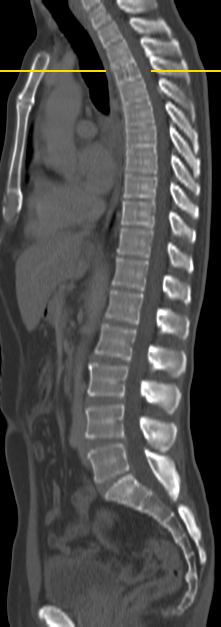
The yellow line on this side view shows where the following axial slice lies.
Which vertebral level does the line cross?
The slice is at T4.
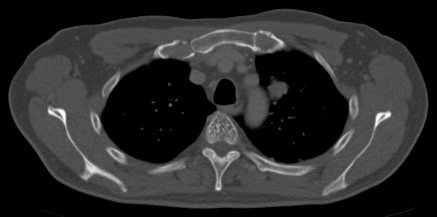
Transverse CT slice, bone window.
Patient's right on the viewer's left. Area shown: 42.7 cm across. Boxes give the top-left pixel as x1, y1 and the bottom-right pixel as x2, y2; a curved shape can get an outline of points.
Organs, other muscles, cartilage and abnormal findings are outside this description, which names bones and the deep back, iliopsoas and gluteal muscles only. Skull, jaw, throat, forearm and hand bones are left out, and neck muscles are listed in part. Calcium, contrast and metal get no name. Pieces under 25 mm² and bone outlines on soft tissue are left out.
Structures:
T4: x1=206 y1=114 x2=238 y2=143 and outline 203,149 211,149 219,157 235,152 239,154 222,172 219,190 215,190 217,177 211,161 202,153
Part of T5: x1=246 y1=164 x2=253 y2=170
Left rib 1: x1=265 y1=32 x2=284 y2=51
Left rib 2: x1=314 y1=52 x2=333 y2=76
Left rib 3: x1=349 y1=95 x2=358 y2=119
Left rib 4: x1=334 y1=130 x2=351 y2=154
Left rib 5: x1=246 y1=153 x2=311 y2=174
Right rib 1: x1=154 y1=41 x2=180 y2=58
Right rib 2: x1=102 y1=74 x2=119 y2=97
Right rib 3: x1=91 y1=112 x2=101 y2=134
Right rib 4: x1=106 y1=147 x2=127 y2=163
Right rib 5: x1=152 y1=161 x2=184 y2=173
Sternum: x1=190 y1=29 x2=254 y2=53
Left scapula: outline 385,110 390,111 390,116 376,127 370,143 348,170 346,185 323,194 323,188 367,144 376,113
Right scapula: outline 49,106 64,109 69,134 78,148 91,161 118,177 125,190 99,174 86,179 81,177 83,160 61,121 48,113
Left paraspinal muscles: x1=225 y1=163 x2=261 y2=186
Right paraspinal muscles: x1=180 y1=161 x2=213 y2=186